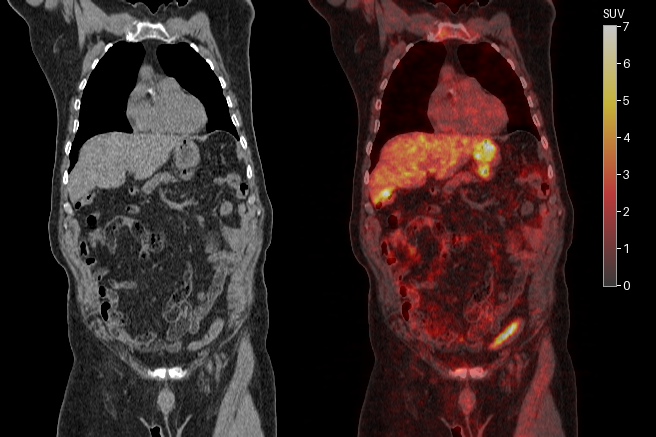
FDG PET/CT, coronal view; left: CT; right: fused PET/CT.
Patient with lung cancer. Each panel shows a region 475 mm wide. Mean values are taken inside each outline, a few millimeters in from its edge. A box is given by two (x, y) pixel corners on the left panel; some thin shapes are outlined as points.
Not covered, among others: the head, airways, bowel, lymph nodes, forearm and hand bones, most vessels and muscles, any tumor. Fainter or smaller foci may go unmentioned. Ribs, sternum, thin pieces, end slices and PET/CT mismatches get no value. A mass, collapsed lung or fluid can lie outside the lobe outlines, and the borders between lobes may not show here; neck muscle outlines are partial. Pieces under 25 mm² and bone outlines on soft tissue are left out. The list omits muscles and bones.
The plane lies in the middle of the trunk.
[{"structure": "liver", "location": "(68, 131)-(181, 202)", "uptake": "SUVmean 3.1 outside the focus"}, {"structure": "left lower lobe", "location": "outline (231, 122) (235, 129) (237, 138) (231, 132) (225, 130) (224, 128) (215, 128) (215, 126) (219, 126) (220, 124) (230, 124) and (207, 129)-(212, 130)"}, {"structure": "right lower lobe", "location": "outline (84, 131) (104, 132) (93, 134) (76, 148) (76, 160) (68, 170) (70, 166) (69, 154) (74, 137) (77, 133) (83, 133)"}, {"structure": "right middle lobe", "location": "(77, 92)-(131, 132)", "uptake": "SUVmean 0.4"}, {"structure": "left upper lobe", "location": "(157, 43)-(231, 128)", "uptake": "SUVmean 0.5"}, {"structure": "right upper lobe", "location": "(81, 41)-(142, 98)", "uptake": "SUVmean 0.4"}, {"structure": "pancreas", "location": "(142, 171)-(176, 194)", "uptake": "SUVmean 1.7"}, {"structure": "stomach", "location": "(173, 139)-(198, 168)", "uptake": "SUVmean 4.7; within 1 cm of its outline or inside it: peak above SUV 7, the top of the scale"}, {"structure": "myocardium", "location": "(164, 94)-(206, 134)", "uptake": "SUVmean 1.7"}, {"structure": "right atrium", "location": "(126, 84)-(150, 128)", "uptake": "SUVmean 1.4"}, {"structure": "left ventricle", "location": "(174, 99)-(200, 128)", "uptake": "SUVmean 1.7"}, {"structure": "right ventricle", "location": "(143, 83)-(181, 134)", "uptake": "SUVmean 1.6"}, {"structure": "aorta", "location": "(138, 66)-(151, 82)"}, {"structure": "left femoral artery", "location": "(215, 354)-(221, 370)"}, {"structure": "left femoral vein", "location": "(208, 362)-(211, 368)"}, {"structure": "portal and splenic vein", "location": "(128, 167)-(134, 172)"}, {"structure": "pulmonary artery", "location": "(158, 77)-(175, 83)"}]
Focal uptake at the edge of the liver, at (79, 189)-(89, 198): peak above SUV 7, the top of the scale.
Further areas of uptake in the abdomen or pelvis: (195, 323)-(214, 342); peak above SUV 7, the top of the scale.